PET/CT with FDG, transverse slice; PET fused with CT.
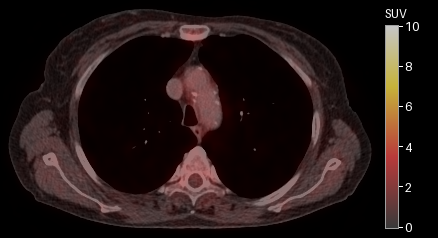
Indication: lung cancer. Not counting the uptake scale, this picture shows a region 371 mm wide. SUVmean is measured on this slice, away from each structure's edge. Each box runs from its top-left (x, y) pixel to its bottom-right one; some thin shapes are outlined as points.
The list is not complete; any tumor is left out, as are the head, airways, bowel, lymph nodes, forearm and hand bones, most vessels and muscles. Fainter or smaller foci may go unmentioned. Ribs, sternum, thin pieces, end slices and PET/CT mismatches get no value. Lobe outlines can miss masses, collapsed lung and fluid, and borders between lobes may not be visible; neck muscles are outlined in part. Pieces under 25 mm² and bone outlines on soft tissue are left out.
Chest.
| Structure | Location | Uptake |
|---|---|---|
| left lower lobe | outline (221, 177) (249, 187) (273, 190) (262, 195) (241, 195) (231, 189) | - |
| left upper lobe | (200, 36) to (311, 189) | SUVmean about 0.3 |
| right upper lobe | (78, 37) to (196, 192) | SUVmean about 0.2 |
| aorta | (185, 68) to (219, 124) | SUVmean about 1.4 |
| left deep back muscles | (198, 194) to (227, 213) | SUVmean about 1.0 |
| right deep back muscles | (158, 193) to (190, 212) | SUVmean about 0.7 |
| left scapula | outline (333, 158) (339, 160) (339, 165) (334, 169) (327, 170) (322, 180) (312, 190) (287, 201) (278, 211) (270, 208) (311, 188) (320, 179) (327, 162) | - |
| right scapula | outline (48, 153) (54, 154) (64, 176) (81, 192) (105, 205) (119, 208) (102, 211) (97, 202) (75, 190) (56, 167) (45, 163) (43, 156) | - |
| sternum | (180, 25) to (208, 39) | - |
| vertebrae (parts of two levels) | (189, 147) to (205, 154) and outline (189, 155) (196, 158) (205, 155) (209, 183) (221, 188) (223, 195) (202, 193) (193, 203) (180, 190) (169, 195) (164, 193) (167, 187) (181, 180) (182, 162) | SUVmean about 1.5 |
| right ribs | (75, 56) to (103, 98) and (77, 145) to (99, 182) and (171, 168) to (179, 180) | - |
| left ribs | (288, 60) to (310, 85) and (312, 113) to (317, 144) and (211, 167) to (218, 182) and (255, 176) to (297, 204) | - |